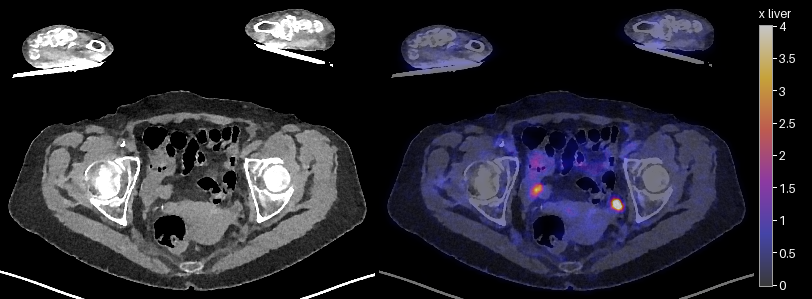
[18F]FDG PET/CT, transverse slice; left: CT; right: fused PET/CT.
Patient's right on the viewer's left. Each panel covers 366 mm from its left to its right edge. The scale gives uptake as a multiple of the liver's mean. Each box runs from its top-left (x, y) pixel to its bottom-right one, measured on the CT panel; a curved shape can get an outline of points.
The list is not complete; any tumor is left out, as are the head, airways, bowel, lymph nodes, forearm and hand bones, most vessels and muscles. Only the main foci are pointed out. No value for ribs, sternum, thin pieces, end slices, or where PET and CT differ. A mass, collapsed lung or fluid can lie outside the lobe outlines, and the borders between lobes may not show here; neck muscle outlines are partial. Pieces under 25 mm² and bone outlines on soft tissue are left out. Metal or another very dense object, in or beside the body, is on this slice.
Pelvis.
The left external iliac or femoral artery is at (251, 140) to (259, 149). Right external iliac or femoral artery: (117, 139) to (124, 146). Left external iliac or femoral vein at (240, 145) to (252, 156). The right external iliac or femoral vein is at (125, 142) to (135, 152). Left gluteus maximus outline (331, 190) (332, 206) (312, 227) (246, 263) (230, 269) (217, 269) (217, 262) (230, 251) (309, 210): mean uptake 0.2 times the liver's. Right gluteus maximus outline (51, 200) (129, 237) (163, 260) (166, 270) (148, 269) (118, 250) (71, 229) (54, 215): mean uptake 0.2 times the liver's. Left gluteus medius, (302, 147) to (330, 207), mean uptake 0.3 times the liver's. The right gluteus medius is at (48, 163) to (67, 204), mean uptake 0.5 times the liver's. The left gluteus minimus is at (291, 145) to (312, 202). The right gluteus minimus is at outline (63, 173) (67, 174) (72, 186) (86, 197) (87, 204) (77, 201) (63, 189) (60, 184) (60, 176). Left iliopsoas (257, 133) to (289, 156): mean uptake 0.4 times the liver's. The right iliopsoas is at (90, 134) to (116, 155), mean uptake 0.3 times the liver's. Left ilium and acetabulum (243, 158) to (293, 223): mean uptake 0.3 times the liver's. Right hip bone around the acetabulum, (91, 156) to (141, 226), mean uptake 0.4 times the liver's. Coccyx or lowest sacrum at (183, 262) to (199, 272). The left femur is at (261, 164) to (293, 192), mean uptake 0.1 times the liver's. Right femur, (83, 159) to (122, 198), mean uptake 0.1 times the liver's.
There is increased uptake at (232, 198) to (244, 210) and (153, 184) to (162, 194) (highest among them: peak over 4 x liver, where the scale ends).